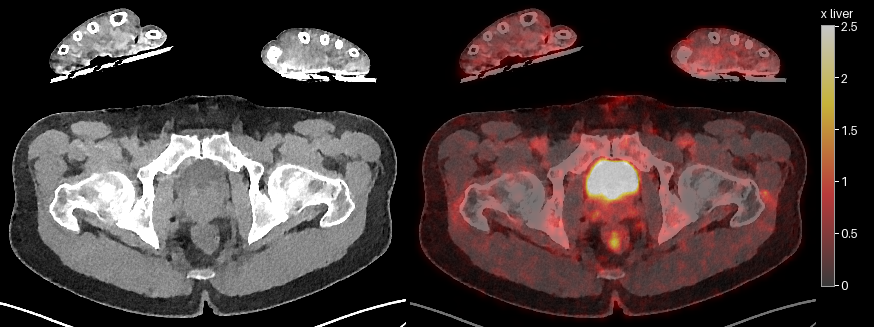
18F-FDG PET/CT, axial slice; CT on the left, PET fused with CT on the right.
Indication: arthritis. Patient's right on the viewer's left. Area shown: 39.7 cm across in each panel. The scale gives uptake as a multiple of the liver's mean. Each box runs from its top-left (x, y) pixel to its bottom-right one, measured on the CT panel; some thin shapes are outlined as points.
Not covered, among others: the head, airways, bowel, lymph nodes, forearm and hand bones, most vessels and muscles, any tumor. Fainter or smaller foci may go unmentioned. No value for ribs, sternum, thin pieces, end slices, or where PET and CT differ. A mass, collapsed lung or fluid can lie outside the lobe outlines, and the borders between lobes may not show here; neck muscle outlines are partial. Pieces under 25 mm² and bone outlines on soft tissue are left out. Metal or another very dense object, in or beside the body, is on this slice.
Pelvis.
Bladder (179, 161) to (224, 188): peak above the display maximum of 2.5 x liver. Left femoral artery: (275, 135) to (280, 141). The right femoral artery is at (121, 138) to (129, 146). Left femoral vein: (264, 136) to (274, 148). The right femoral vein is at (129, 139) to (138, 151). The left gluteus maximus is at (218, 222) to (358, 294), about 0.2 x liver. Right gluteus maximus (44, 227) to (186, 295): about 0.2 x liver. The left iliopsoas muscle is at (279, 136) to (325, 169), about 0.2 x liver. Right iliopsoas muscle (92, 139) to (121, 163): about 0.2 x liver. Left acetabulum, ischium and pubis, outline (219, 134) (227, 134) (230, 144) (243, 158) (262, 166) (259, 190) (278, 201) (288, 212) (287, 219) (253, 242) (248, 237) (253, 225) (248, 163) (243, 162) (238, 170) (230, 170) (216, 160) (203, 157) (203, 140), about 0.6 x liver. Right acetabulum, ischium and pubis, outline (176, 134) (195, 137) (199, 142) (199, 154) (183, 160) (170, 173) (157, 170) (153, 175) (152, 227) (156, 246) (151, 246) (132, 231) (117, 227) (116, 220) (144, 194) (144, 185) (137, 177) (139, 169) (163, 154), about 0.5 x liver. Coccyx or lowest sacrum: (193, 269) to (210, 277). The left femur is at (268, 165) to (355, 227), about 0.1 x liver. Right femur (48, 171) to (135, 231): about 0.2 x liver.